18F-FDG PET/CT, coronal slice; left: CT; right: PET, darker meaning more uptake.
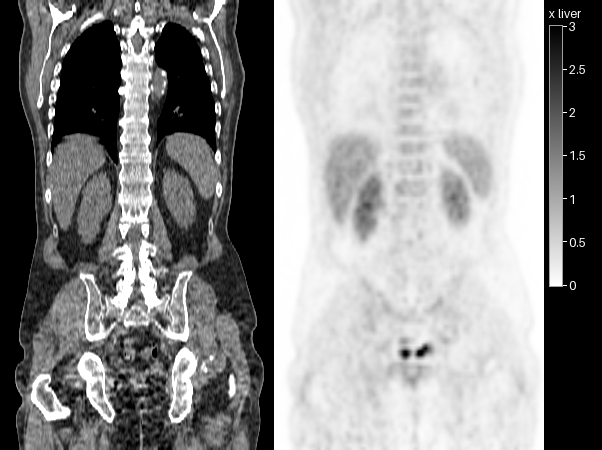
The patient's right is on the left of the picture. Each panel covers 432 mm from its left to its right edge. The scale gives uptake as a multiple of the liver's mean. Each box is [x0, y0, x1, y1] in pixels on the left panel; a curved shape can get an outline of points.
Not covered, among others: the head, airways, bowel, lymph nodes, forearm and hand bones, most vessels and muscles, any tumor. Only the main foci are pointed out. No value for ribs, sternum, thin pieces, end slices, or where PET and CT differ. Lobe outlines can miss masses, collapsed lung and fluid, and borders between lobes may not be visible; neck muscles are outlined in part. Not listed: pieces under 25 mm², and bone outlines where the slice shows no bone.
The plane lies in the back part of the trunk.
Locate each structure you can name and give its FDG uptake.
| Structure | Location | Uptake |
|---|---|---|
| left kidney | [162, 169, 195, 227] | mean uptake 1.2 times the liver's |
| right kidney | [77, 172, 111, 243] | mean uptake 1.4 times the liver's |
| liver | [50, 134, 105, 230] | here 1.0 times the whole liver's mean |
| left lower lobe | [154, 47, 215, 149] | mean uptake 0.3 times the liver's |
| right lower lobe | [52, 56, 120, 161] | mean uptake 0.3 times the liver's |
| left upper lobe | [157, 22, 200, 58] | mean uptake 0.2 times the liver's |
| right upper lobe | [60, 22, 119, 80] | mean uptake 0.2 times the liver's |
| spleen | [165, 134, 216, 199] | mean uptake 0.9 times the liver's |
| aorta | [153, 66, 168, 99] | - |
| left deep back muscles | [140, 0, 159, 24] | mean uptake 0.5 times the liver's |
| right deep back muscles | [113, 0, 134, 24] | mean uptake 0.5 times the liver's |
| left gluteus maximus | [220, 316, 246, 377] and [206, 416, 227, 446] | mean uptake 0.3 times the liver's |
| right gluteus maximus | [34, 328, 47, 361] | mean uptake 0.3 times the liver's |
| left gluteus medius | [188, 278, 217, 346] | mean uptake 0.3 times the liver's |
| right gluteus medius | [41, 278, 85, 371] | mean uptake 0.3 times the liver's |
| left psoas | [152, 206, 169, 252] | mean uptake 0.3 times the liver's |
| right psoas | [101, 203, 118, 255] | mean uptake 0.3 times the liver's |
| left hip bone | [169, 347, 197, 424] | mean uptake 0.4 times the liver's |
| left ilium | [168, 272, 191, 340] | mean uptake 0.5 times the liver's |
| right hip bone | [78, 353, 113, 421] | mean uptake 0.6 times the liver's |
| right ilium | [80, 272, 103, 340] | mean uptake 0.6 times the liver's |
| sacrum | [101, 297, 169, 336] | mean uptake 0.6 times the liver's |
| left femur | [230, 378, 235, 396] | - |
| right femur | [31, 375, 69, 421] | mean uptake 0.2 times the liver's |
| left scapula | outline 215,0 224,0 213,21 210,22 211,30 216,37 216,43 220,50 224,72 224,96 222,96 223,78 219,50 214,43 214,37 207,22 197,21 194,18 194,12 198,19 208,19 213,11 | - |
| right scapula | outline 50,3 50,5 51,6 55,6 55,8 56,9 58,9 58,11 59,12 70,12 71,11 72,6 74,6 74,11 72,12 72,15 70,16 70,18 65,18 64,19 64,21 59,21 58,22 58,24 56,24 55,25 54,30 52,31 52,33 50,37 50,40 49,41 49,55 48,55 47,56 47,58 45,59 45,61 44,62 44,68 43,69 42,74 41,75 41,96 42,97 42,102 41,103 41,105 37,105 38,100 40,96 40,75 41,74 42,69 43,68 43,62 45,61 45,56 47,55 47,53 49,49 49,37 51,33 52,28 53,27 53,19 51,15 51,12 50,11 | mean uptake 0.4 times the liver's |
| vertebrae (parts of 17 levels) | [135, 3, 139, 11] and [114, 9, 117, 15] and [131, 16, 144, 27] and [122, 28, 135, 36] and [140, 28, 153, 36] and [127, 41, 149, 58] and [125, 59, 149, 74] and [125, 75, 148, 90] and [124, 91, 148, 105] and [122, 106, 148, 121] and [121, 122, 149, 140] and [119, 141, 150, 158] and [119, 159, 150, 180] and [119, 181, 151, 199] and [119, 200, 150, 221] and [119, 222, 129, 236] and [141, 225, 148, 236] and [139, 244, 155, 265] and [113, 247, 131, 271] and outline 146,259 150,259 150,265 153,269 165,269 165,271 160,271 159,274 153,274 152,271 148,272 148,277 150,278 149,286 143,283 138,274 139,269 146,268 and outline 121,262 126,262 127,272 132,272 134,269 134,277 126,293 123,283 124,275 118,274 117,277 113,277 121,268 and [141, 278, 156, 296] and [116, 281, 131, 299] | mean uptake 0.7 times the liver's |
| right ribs | outline 97,12 101,12 102,18 97,18 96,21 91,21 90,24 86,24 85,27 82,27 80,30 81,25 83,25 84,22 87,21 87,19 90,19 91,16 96,16 and [114, 25, 119, 33] and [120, 41, 126, 49] and [61, 44, 69, 55] and [122, 56, 125, 61] and [54, 62, 60, 74] and [51, 81, 59, 90] and [49, 97, 55, 105] and [49, 109, 53, 118] and [48, 125, 52, 136] and [47, 153, 50, 165] and [46, 191, 49, 202] | - |
| left ribs | [156, 25, 162, 30] and [194, 28, 203, 40] and [150, 41, 153, 49] and [202, 50, 208, 58] and [206, 66, 211, 74] and [211, 81, 216, 93] and [215, 103, 220, 115] and [216, 122, 219, 136] and [216, 150, 219, 161] and [217, 184, 221, 196] and [209, 219, 212, 233] | - |
On PET there is increased uptake at [90, 203, 95, 208], in or next to the right kidney (peak uptake 2.1 times the liver's mean).
Further areas of uptake in the abdomen or pelvis: [143, 347, 153, 355] and [127, 350, 134, 358]; highest among them: peak over 3 x liver, where the scale ends.